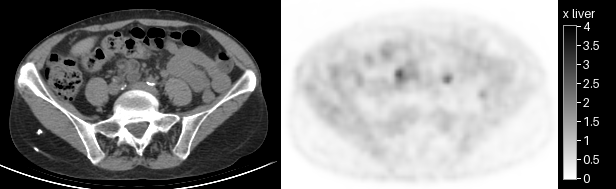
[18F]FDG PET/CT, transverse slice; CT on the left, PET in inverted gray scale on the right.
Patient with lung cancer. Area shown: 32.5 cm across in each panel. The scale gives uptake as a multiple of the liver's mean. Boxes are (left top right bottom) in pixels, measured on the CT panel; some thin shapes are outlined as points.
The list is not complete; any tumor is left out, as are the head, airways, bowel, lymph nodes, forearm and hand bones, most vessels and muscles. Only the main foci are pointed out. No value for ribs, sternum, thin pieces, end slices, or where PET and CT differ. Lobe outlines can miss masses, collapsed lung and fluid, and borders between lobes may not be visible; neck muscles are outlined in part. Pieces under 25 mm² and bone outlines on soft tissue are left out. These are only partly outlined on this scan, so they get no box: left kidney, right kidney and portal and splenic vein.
The slice passes through the pelvis.
| Structure | Location | Uptake |
|---|---|---|
| liver | (71 38 95 55) | - |
| left iliac artery | (147 77 157 86) | - |
| right iliac artery | (112 76 119 82) | - |
| left iliac vein | (133 82 157 95) | - |
| right common iliac vein | (108 83 118 94) | - |
| left deep back muscles | (145 142 175 168) | mean uptake 0.4 times the liver's |
| right deep back muscles | (103 146 135 169) | mean uptake 0.5 times the liver's |
| left gluteus medius | outline 244,93 247,95 244,104 195,145 194,139 203,123 225,103 | mean uptake 0.5 times the liver's |
| right gluteus medius | outline 27,92 67,120 81,140 82,150 55,134 37,118 26,101 | mean uptake 0.8 times the liver's |
| left psoas | (164 78 190 104) | mean uptake 0.5 times the liver's |
| left iliacus | (188 102 213 114) | - |
| right psoas | (86 79 107 105) | mean uptake 0.8 times the liver's |
| right iliacus | (59 100 84 117) | - |
| left ilium | outline 247,70 252,71 255,77 253,89 219,105 200,123 185,158 175,154 173,150 182,132 183,119 212,108 | mean uptake 0.6 times the liver's |
| right ilium | outline 28,62 33,64 49,95 89,125 103,153 96,163 87,156 86,147 71,120 57,107 19,82 20,69 | mean uptake 0.8 times the liver's |
| sacrum | (90 105 178 154) | mean uptake 0.8 times the liver's |
| vertebra | (123 91 157 104) | - |
There is also increased uptake at (115 70 121 79) (peak uptake 2.7 times the liver's mean).